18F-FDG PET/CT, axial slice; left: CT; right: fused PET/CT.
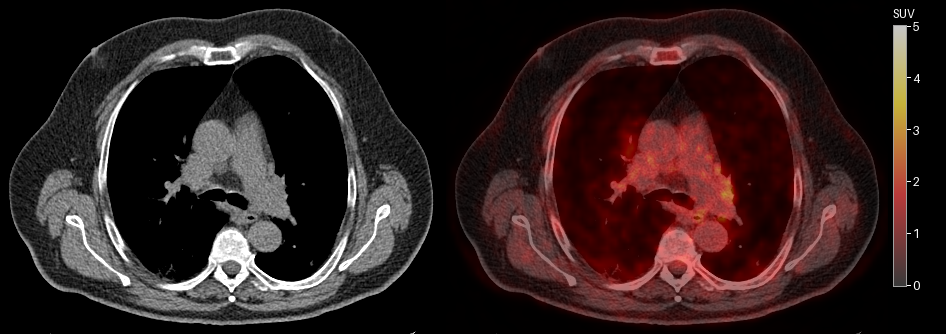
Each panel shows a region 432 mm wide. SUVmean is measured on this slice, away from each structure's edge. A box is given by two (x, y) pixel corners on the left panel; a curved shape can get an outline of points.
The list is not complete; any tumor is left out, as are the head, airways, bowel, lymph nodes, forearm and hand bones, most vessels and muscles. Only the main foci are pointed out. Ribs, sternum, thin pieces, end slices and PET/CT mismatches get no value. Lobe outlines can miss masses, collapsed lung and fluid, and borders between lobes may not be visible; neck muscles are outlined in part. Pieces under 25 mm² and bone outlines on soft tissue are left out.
Chest.
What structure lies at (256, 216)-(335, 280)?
Lower lobe of the left lung, mean SUV 0.7.
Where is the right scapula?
Outline (67, 216) (80, 218) (88, 246) (112, 268) (126, 276) (129, 279) (128, 284) (124, 284) (114, 271) (91, 253) (84, 244) (81, 230) (69, 223) (66, 220).
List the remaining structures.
Right ribs: outline (124, 96) (111, 125) (106, 182) (102, 191) (100, 167) (103, 141) (111, 116) and (107, 219)-(128, 259) and outline (211, 257) (214, 259) (214, 267) (195, 285) (180, 289) (165, 287) (166, 285) (184, 283) (198, 276) (208, 266)
Upper lobe of the right lung: (108, 65)-(232, 269); mean SUV 0.6
Vertebrae (parts of two levels): (211, 230)-(249, 262) and (236, 263)-(247, 277) and (214, 267)-(226, 277) and (216, 276)-(244, 291) and (253, 279)-(266, 289)
Right paraspinal muscles: (193, 283)-(226, 302); mean SUV 0.6
Pulmonary artery: (233, 116)-(287, 217); mean SUV 1.4
Left paraspinal muscles: (237, 283)-(273, 303); mean SUV 0.8
Upper lobe of the left lung: (234, 56)-(347, 232); mean SUV 0.6
Left ribs: (309, 69)-(339, 116) and (347, 171)-(355, 209) and outline (343, 238) (345, 243) (330, 271) (310, 286) (273, 287) (248, 267) (252, 257) (262, 272) (278, 281) (301, 281) (326, 264)
Lower lobe of the right lung: (159, 213)-(226, 268); mean SUV 0.7
Sternum: (204, 47)-(238, 65)
Aorta: (194, 121)-(232, 160) and (248, 219)-(281, 252); mean SUV 1.3
Left scapula: outline (383, 205) (389, 207) (389, 212) (377, 223) (372, 240) (356, 258) (345, 268) (339, 270) (339, 265) (354, 256) (370, 239) (374, 230) (376, 212)